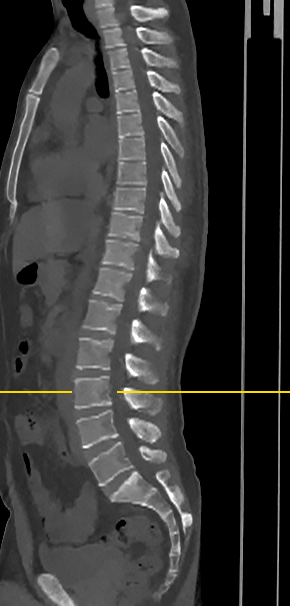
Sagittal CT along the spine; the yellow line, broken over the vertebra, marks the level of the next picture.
The line crosses the L3 vertebral body.
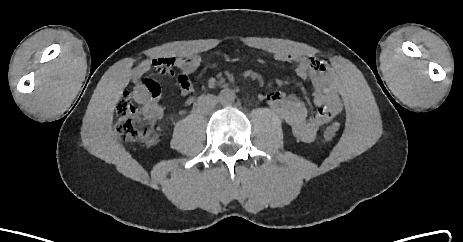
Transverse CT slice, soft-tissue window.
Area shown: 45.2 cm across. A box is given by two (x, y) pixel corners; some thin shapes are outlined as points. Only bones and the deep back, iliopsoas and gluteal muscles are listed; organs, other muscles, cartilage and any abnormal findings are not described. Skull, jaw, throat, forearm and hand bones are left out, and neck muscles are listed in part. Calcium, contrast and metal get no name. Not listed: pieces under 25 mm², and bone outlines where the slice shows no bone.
Structures:
L3 vertebra: outline (229, 108) (244, 114) (250, 123) (248, 141) (259, 151) (248, 153) (247, 159) (235, 163) (233, 182) (228, 165) (219, 159) (215, 162) (209, 159) (205, 165) (199, 161) (185, 167) (206, 147) (206, 128) (212, 114)
Left deep back muscles: (238, 160)-(298, 208)
Right deep back muscles: (164, 166)-(229, 209)
Left psoas: (251, 109)-(281, 148)
Right psoas: (173, 113)-(204, 152)